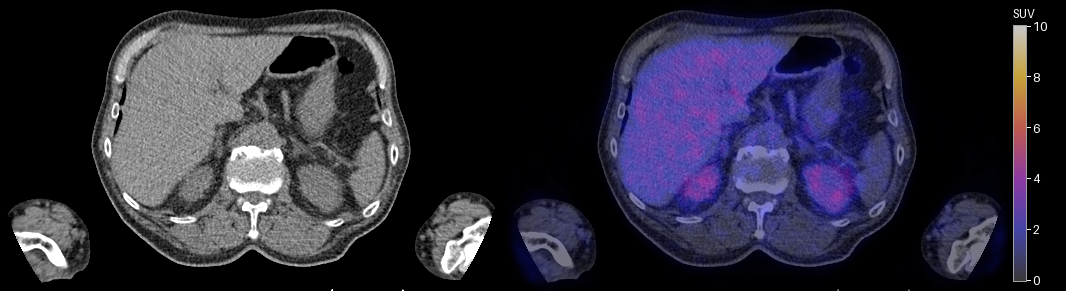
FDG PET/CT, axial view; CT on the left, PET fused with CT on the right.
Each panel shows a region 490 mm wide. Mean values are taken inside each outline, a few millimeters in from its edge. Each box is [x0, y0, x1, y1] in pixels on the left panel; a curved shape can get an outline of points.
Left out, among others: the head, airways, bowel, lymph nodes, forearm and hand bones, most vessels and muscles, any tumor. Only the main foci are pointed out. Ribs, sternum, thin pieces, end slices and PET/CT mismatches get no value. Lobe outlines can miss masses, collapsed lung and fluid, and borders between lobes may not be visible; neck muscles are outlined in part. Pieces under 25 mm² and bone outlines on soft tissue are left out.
Abdomen.
Left adrenal gland: [289, 136, 308, 156]. Right adrenal gland at [209, 128, 224, 156]. The left kidney is at [298, 165, 341, 210], SUVmean about 2.9. Right kidney [178, 165, 213, 201]: SUVmean about 3.4. Liver [112, 34, 291, 206]: SUVmean about 2.4. The pancreas is at [283, 91, 287, 101]. The spleen is at [349, 131, 384, 206], SUVmean about 1.1. The stomach is at [266, 34, 338, 133], SUVmean about 0.9. Aorta, [251, 122, 277, 146], SUVmean about 1.9. Inferior vena cava: [217, 116, 237, 122]. Portal and splenic vein: [212, 82, 217, 89]. Left deep back muscles, [260, 213, 322, 252], SUVmean about 0.8. The right deep back muscles are at [177, 211, 247, 249], SUVmean about 0.6. The left psoas is at [283, 185, 287, 196]. Right psoas at [220, 182, 227, 195]. Left humerus [441, 217, 490, 272]: SUVmean about 0.3. Right humerus, [16, 232, 66, 267], SUVmean about 0.4. Vertebrae (parts of two levels) at [231, 147, 282, 159] and [231, 182, 279, 193] and [237, 197, 242, 204] and [243, 202, 265, 238]. Right ribs at [112, 102, 119, 116] and [105, 139, 110, 155] and [123, 193, 137, 209] and [171, 217, 194, 223]. The left ribs are at [382, 111, 390, 124] and [391, 143, 398, 162] and [363, 200, 379, 216] and [326, 219, 342, 226].